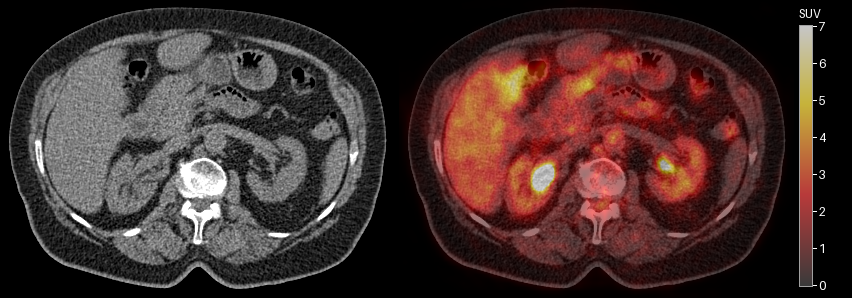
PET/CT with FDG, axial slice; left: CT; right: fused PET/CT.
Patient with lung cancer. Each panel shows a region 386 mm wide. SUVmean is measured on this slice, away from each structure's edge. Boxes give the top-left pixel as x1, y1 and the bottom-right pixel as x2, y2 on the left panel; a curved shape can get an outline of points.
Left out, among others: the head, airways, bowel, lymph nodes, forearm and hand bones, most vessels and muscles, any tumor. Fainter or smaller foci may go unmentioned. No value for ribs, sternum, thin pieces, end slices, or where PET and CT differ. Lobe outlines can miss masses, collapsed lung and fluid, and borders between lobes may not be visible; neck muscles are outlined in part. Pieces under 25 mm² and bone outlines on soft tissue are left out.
Abdomen.
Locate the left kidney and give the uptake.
At x1=247 y1=136 x2=306 y2=201; SUVmean 2.9, similar to the liver.
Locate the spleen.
At x1=321 y1=138 x2=347 y2=203.
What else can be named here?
Right kidney: x1=105 y1=153 x2=157 y2=214; SUVmean 3.3, similar to the liver
Left deep back muscles: x1=205 y1=216 x2=267 y2=258; SUVmean 1.0
Right ribs: x1=36 y1=141 x2=43 y2=170 and x1=70 y1=213 x2=89 y2=226 and x1=124 y1=228 x2=138 y2=235
Liver: x1=45 y1=48 x2=126 y2=212 and x1=158 y1=33 x2=210 y2=67; SUVmean 2.9 away from the focus
Pancreas: x1=150 y1=90 x2=203 y2=140; SUVmean 2.2, below the liver
Left ribs: x1=350 y1=151 x2=357 y2=163 and x1=318 y1=202 x2=335 y2=218 and x1=270 y1=233 x2=289 y2=237
Right deep back muscles: x1=121 y1=219 x2=190 y2=260; SUVmean 0.9
Vertebrae (parts of two levels): x1=181 y1=158 x2=226 y2=195 and x1=181 y1=201 x2=190 y2=215 and x1=211 y1=202 x2=220 y2=218 and x1=187 y1=209 x2=212 y2=243; SUVmean 2.0
Inferior vena cava: x1=165 y1=135 x2=189 y2=150; SUVmean 1.7, below the liver
Stomach: x1=161 y1=50 x2=277 y2=100; SUVmean 2.2; in or next to it: peak SUV 4.9 in this picture
Left psoas: x1=228 y1=171 x2=238 y2=200
Right psoas: x1=161 y1=178 x2=173 y2=203
Aorta: x1=204 y1=128 x2=226 y2=152; SUVmean 2.8, similar to the liver
On PET there is increased uptake at x1=259 y1=158 x2=276 y2=172, in or next to the left kidney (peak above SUV 7, the top of the scale). On PET there is increased uptake at x1=132 y1=163 x2=155 y2=193, in or next to the right kidney (peak above SUV 7, the top of the scale).
There is a focus of increased uptake in the liver (peak SUV 6.3 in this picture), at x1=101 y1=68 x2=125 y2=100.